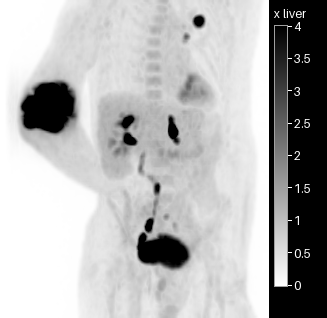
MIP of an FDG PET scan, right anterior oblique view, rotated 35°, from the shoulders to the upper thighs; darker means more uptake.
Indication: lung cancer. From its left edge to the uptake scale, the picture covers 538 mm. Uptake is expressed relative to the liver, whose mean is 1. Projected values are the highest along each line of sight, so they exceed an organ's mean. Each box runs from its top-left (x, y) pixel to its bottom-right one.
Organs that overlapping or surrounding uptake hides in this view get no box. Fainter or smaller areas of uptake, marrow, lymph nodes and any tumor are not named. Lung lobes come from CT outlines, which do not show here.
Heart, (154, 57) to (217, 115), peak uptake 2.5 times the liver's mean. Liver (95, 94) to (208, 180): projected value about 1.1 x the liver's mean. Right kidney (102, 109) to (141, 165): peak over 4 x liver, where the scale ends. Left kidney, (163, 112) to (185, 150), peak over 4 x liver, where the scale ends. Urinary bladder (135, 232) to (192, 270): peak over 4 x liver, where the scale ends.
An area of increased uptake lies at the level of the chest, 28 cm right of the midline, covering (19, 79) to (77, 135); peak over 4 x liver, where the scale ends. Focal uptake in the left lung field, in or next to the left upper lobe, at (191, 15) to (204, 28): peak over 4 x liver, where the scale ends. Focal uptake in the left lung field, in or next to the left upper lobe, at (183, 32) to (190, 39): peak uptake 2.6 times the liver's mean.
Further areas of uptake project over the abdomen or pelvis at (143, 217) to (154, 233) and (153, 182) to (161, 195); brightest of these: peak over 4 x liver, where the scale ends.